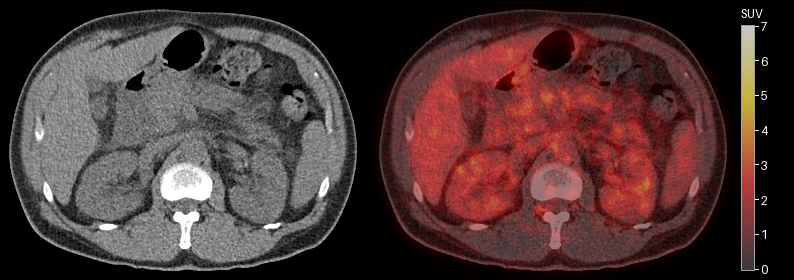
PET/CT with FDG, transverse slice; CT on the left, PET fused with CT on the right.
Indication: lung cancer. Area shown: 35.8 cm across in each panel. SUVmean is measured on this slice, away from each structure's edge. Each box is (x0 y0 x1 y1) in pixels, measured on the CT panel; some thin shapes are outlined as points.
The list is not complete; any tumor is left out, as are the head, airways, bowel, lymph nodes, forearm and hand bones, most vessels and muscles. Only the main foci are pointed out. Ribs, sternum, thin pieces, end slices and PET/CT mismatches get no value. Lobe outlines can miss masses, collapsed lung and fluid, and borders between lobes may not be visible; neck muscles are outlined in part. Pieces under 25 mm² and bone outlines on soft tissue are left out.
Abdomen.
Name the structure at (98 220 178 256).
Right deep back muscles, SUVmean about 0.6.
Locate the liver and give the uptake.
Outline 172,26 180,26 183,30 170,37 152,59 125,81 102,81 92,73 84,77 89,110 97,125 97,145 78,169 68,202 62,204 45,178 42,139 45,109 58,90 64,66 79,55 89,54 102,46 115,48 133,38 145,37 150,32; SUVmean about 2.2.
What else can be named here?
Left deep back muscles: (193 219 263 258); SUVmean about 0.6
Spleen: (292 120 326 207); SUVmean about 1.7
Inferior vena cava: (146 135 171 154); SUVmean about 1.9
Vertebra: (161 174 211 199) and (173 212 198 247)
Stomach: (135 31 209 88); SUVmean about 1.1
Portal and splenic vein: (196 102 206 107)
Right kidney: (76 152 140 219); SUVmean about 2.3
Gallbladder: (85 74 103 91) and (92 95 104 118)
Left ribs: (319 177 328 196) and (264 223 280 227)
Aorta: (182 139 206 161); SUVmean about 2.0
Left kidney: (229 152 288 221); SUVmean about 2.3
Pancreas: outline 178,82 185,82 187,85 191,86 192,89 198,88 201,85 217,86 218,88 221,88 224,91 229,92 230,94 237,95 238,97 240,97 240,99 238,101 236,101 232,105 232,107 241,109 242,111 246,112 246,114 249,117 248,119 249,121 254,123 255,125 258,125 258,127 260,128 256,128 255,131 256,132 258,131 259,132 263,132 263,136 256,136 255,138 247,139 246,138 247,134 246,129 244,128 244,126 239,121 239,114 238,111 235,108 226,107 225,108 221,108 220,110 218,110 217,108 213,108 205,99 202,98 201,96 199,96 198,94 195,94 189,101 186,101 181,105 181,107 178,109 177,113 174,115 175,124 174,127 171,130 166,130 165,131 155,130 147,122 146,103 149,101 150,97 158,89 165,88 166,86 171,85 172,83 177,83 and (266 137 278 145); SUVmean about 2.3
Right ribs: (36 131 43 138) and (44 182 51 201) and (99 223 114 228)
Right psoas: (152 188 160 205)
Left psoas: (213 179 221 205)